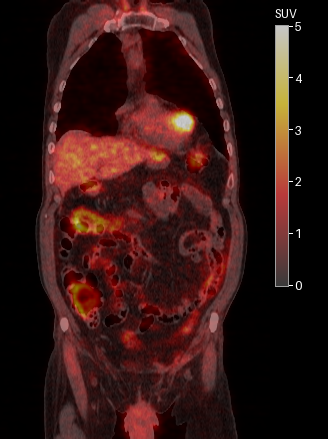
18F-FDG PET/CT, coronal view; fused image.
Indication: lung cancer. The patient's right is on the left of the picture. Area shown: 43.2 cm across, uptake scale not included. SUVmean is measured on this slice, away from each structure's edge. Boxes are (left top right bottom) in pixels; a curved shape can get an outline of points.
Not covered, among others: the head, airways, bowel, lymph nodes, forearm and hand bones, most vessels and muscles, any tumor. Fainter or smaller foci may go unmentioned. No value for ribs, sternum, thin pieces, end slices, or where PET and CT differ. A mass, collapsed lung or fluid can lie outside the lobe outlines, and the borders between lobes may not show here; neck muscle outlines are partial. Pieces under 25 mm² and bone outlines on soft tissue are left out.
The plane lies in the front part of the trunk.
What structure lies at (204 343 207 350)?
Left iliopsoas.
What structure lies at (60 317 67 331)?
Right ilium.
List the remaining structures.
Left ilium: (210 311 218 331)
Liver: (53 135 154 194); SUVmean 2.0
Myocardium: (169 111 194 142); SUVmean 2.2
Left ribs: (166 21 168 25) and (179 36 185 44) and (192 56 202 68) and (208 79 215 89) and (216 99 221 108) and (224 120 228 130) and (227 143 231 155) and (227 174 232 187)
Right ribs: (104 23 107 31) and (88 38 96 48) and (70 58 78 68) and (59 81 64 91) and (54 103 60 112) and (49 122 55 130) and (48 143 53 153) and (49 171 53 181)
Right ventricle: (130 96 182 149); SUVmean 1.2
Left upper lobe: (144 32 226 155); SUVmean 0.3
Stomach: (147 154 169 170) and (88 186 97 194); SUVmean 1.5
Right atrium: (114 103 127 117)
Right middle lobe: (55 99 121 138); SUVmean 0.3
Right upper lobe: (62 34 125 102); SUVmean 0.3
Sternum: (117 11 155 29)
Left ventricle: (177 118 188 130)
Aorta: (130 51 141 67)